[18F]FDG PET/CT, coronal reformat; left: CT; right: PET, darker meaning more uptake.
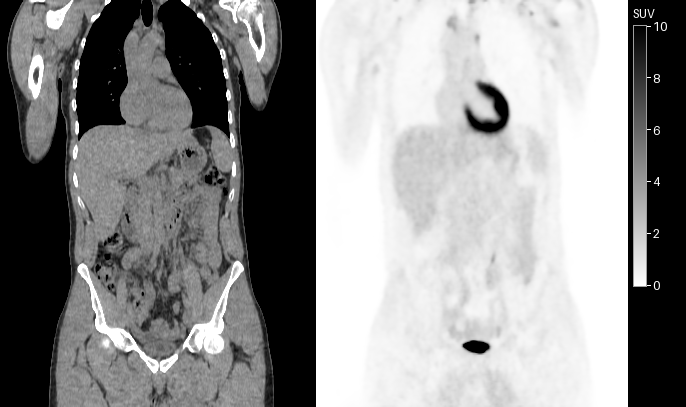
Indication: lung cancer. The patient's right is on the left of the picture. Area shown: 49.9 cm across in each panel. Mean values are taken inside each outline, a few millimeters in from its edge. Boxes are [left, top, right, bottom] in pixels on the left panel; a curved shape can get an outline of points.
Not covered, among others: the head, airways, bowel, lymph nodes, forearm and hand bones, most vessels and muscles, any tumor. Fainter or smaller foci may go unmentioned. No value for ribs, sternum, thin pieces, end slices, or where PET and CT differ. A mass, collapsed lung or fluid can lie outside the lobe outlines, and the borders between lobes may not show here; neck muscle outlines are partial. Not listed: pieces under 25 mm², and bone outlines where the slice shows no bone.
The plane lies in the middle of the trunk.
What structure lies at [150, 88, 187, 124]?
Left ventricle, SUVmean about 3.8.
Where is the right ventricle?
At [147, 119, 156, 127].
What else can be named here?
Myocardium: outline 162,86 181,89 190,100 192,120 183,129 165,129 155,124 152,120 151,105 157,117 169,125 182,125 188,117 188,107 182,96 172,90 165,90; over SUV 10, where the scale ends
Right iliac artery: [127, 303, 130, 311]
Left gluteus medius: [233, 277, 257, 339]; SUVmean about 0.7
Left gluteus minimus: [225, 288, 242, 343]; SUVmean about 0.6
Right atrium: [119, 81, 149, 124]; SUVmean about 1.4
Right scapula: [46, 2, 70, 29] and [30, 0, 44, 1]; SUVmean about 0.7
Pulmonary artery: [150, 56, 168, 76]; SUVmean about 1.4
Right common iliac artery: [149, 242, 159, 264]
Right femur: [101, 339, 109, 348]
Right ilium, acetabulum and pubic bone: outline 80,263 83,263 86,267 105,325 108,328 121,328 128,333 137,348 156,361 157,369 154,373 145,361 141,359 136,350 129,350 128,352 120,350 114,345 106,332 96,329 96,314 91,304 90,288 77,271; SUVmean about 0.9
Spleen: [207, 126, 231, 173]; SUVmean about 1.6
Left femur: [203, 335, 223, 353]; SUVmean about 0.5
Right ribs: [105, 0, 109, 4] and [91, 14, 98, 22] and [81, 39, 84, 48] and [75, 61, 78, 69] and [73, 79, 76, 88] and [73, 102, 75, 111] and [75, 121, 78, 134] and [73, 146, 76, 159] and [73, 174, 76, 187] and [78, 198, 82, 208]
Left external iliac vein: [183, 309, 191, 325]; SUVmean about 1.4
Stomach: [176, 135, 205, 176]; SUVmean about 1.8
Liver: [77, 125, 189, 239]; SUVmean about 1.9
Left pubic bone: [160, 354, 177, 373]; SUVmean about 1.1
Right humerus: [28, 54, 42, 99]; SUVmean about 0.3
Left iliac artery: [182, 295, 187, 308]
Left iliopsoas: [183, 268, 229, 322] and [212, 351, 231, 381]; SUVmean about 0.6
Left ribs: [181, 0, 189, 6] and [197, 14, 204, 22] and [212, 33, 217, 43] and [220, 49, 224, 59] and [223, 70, 227, 78] and [226, 91, 229, 101] and [228, 112, 231, 124] and [230, 133, 234, 146] and [232, 163, 234, 176] and [229, 189, 233, 201]
Aorta: [134, 35, 159, 92] and [153, 186, 164, 239]; SUVmean about 1.4
Left lower lobe: [191, 100, 229, 136]; SUVmean about 0.3
Inferior vena cava: [141, 203, 150, 225] and [138, 175, 143, 199]
Right upper lobe: [77, 0, 140, 88]; SUVmean about 0.3
Right lower lobe: [79, 112, 123, 138]; SUVmean about 0.4
Pancreas: [169, 168, 189, 187] and [138, 195, 148, 211]; SUVmean about 1.2
Right external iliac vein: [126, 312, 133, 325]
Right iliopsoas: [92, 277, 125, 327] and [89, 354, 109, 378]; SUVmean about 0.6
Left common iliac artery: [162, 240, 165, 248]
Right gluteus minimus: [80, 277, 91, 327]; SUVmean about 0.6
Right middle lobe: [76, 81, 126, 118]; SUVmean about 0.3
Left ilium, acetabulum and superior pubic ramus: outline 235,261 240,263 242,271 229,286 225,308 221,316 223,323 221,331 208,332 197,352 190,352 187,348 182,348 194,325 203,325 210,322 216,305 230,280; SUVmean about 0.8
Right gluteus medius: [61, 286, 81, 338]; SUVmean about 0.7
Urinary bladder: [144, 340, 174, 355]; peak over SUV 10, where the scale ends
Left scapula: [219, 0, 240, 22]; SUVmean about 0.9
Left upper lobe: [157, 0, 225, 113]; SUVmean about 0.3
Left humerus: [237, 0, 264, 60]; SUVmean about 0.4
There is a focus of increased uptake in the chest, left of the midline (peak SUV 3.7 in this picture), at [152, 0, 158, 3]. Focal uptake in the chest, right of the midline, next to the right upper lobe, at [131, 18, 139, 29]: peak SUV 3.5 in this picture. Focal uptake in the chest, left of the midline, at [214, 12, 215, 15]: peak SUV 3.2 in this picture. Focal uptake in the left arm or shoulder, at [236, 21, 240, 25]: peak SUV 3.1 in this picture.